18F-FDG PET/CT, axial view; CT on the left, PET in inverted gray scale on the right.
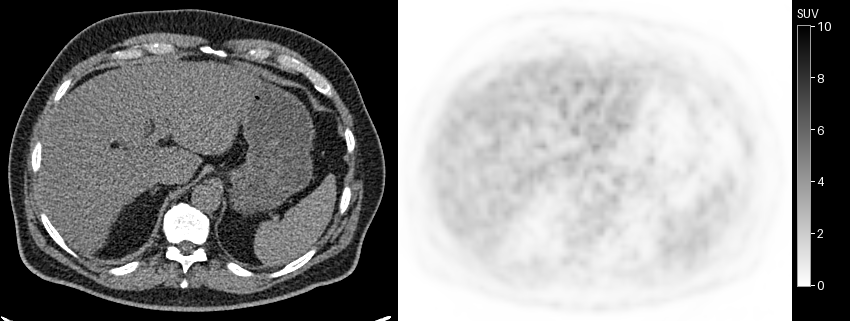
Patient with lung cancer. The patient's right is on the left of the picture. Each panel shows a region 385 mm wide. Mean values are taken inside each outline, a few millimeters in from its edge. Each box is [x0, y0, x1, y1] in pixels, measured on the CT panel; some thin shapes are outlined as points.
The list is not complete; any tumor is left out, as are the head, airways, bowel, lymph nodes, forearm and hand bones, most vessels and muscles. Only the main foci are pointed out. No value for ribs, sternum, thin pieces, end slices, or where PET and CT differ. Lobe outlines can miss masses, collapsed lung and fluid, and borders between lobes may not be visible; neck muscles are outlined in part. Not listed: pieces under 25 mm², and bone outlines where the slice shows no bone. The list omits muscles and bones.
The slice passes through the abdomen.
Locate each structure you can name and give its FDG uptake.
| Structure | Location | Uptake |
|---|---|---|
| right adrenal gland | [151, 187, 157, 195] | - |
| liver | [38, 60, 254, 253] | SUVmean 2.0 |
| spleen | [254, 174, 336, 266] | SUVmean 1.6, below the liver |
| stomach | [229, 77, 314, 212] | SUVmean 0.8, below the liver |
| aorta | [191, 184, 220, 212] | SUVmean 1.9, similar to the liver |
| inferior vena cava | [155, 167, 179, 184] | SUVmean 1.7, similar to the liver |
| portal and splenic vein | [144, 120, 167, 144] and [114, 148, 127, 155] | - |